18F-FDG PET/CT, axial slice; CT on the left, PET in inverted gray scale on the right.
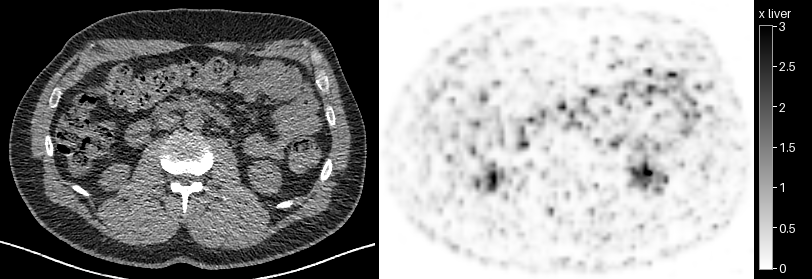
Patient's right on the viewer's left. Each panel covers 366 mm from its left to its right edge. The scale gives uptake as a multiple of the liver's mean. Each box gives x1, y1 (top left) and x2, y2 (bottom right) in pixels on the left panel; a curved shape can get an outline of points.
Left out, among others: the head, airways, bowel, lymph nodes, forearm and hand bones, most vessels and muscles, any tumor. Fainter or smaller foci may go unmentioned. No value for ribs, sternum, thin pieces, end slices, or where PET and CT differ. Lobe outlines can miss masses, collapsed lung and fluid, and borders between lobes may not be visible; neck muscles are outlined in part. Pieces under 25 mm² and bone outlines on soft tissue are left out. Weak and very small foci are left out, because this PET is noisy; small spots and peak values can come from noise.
Abdomen.
Anatomy and uptake:
Left kidney: x1=250 y1=160 x2=281 y2=194; mean uptake 1.8 times the liver's
Right kidney: x1=99 y1=163 x2=129 y2=190; mean uptake 1.8 times the liver's
Aorta: x1=184 y1=112 x2=203 y2=130; mean uptake 1.1 times the liver's
Inferior vena cava: x1=157 y1=114 x2=178 y2=128; mean uptake 0.7 times the liver's
Left deep back muscles: x1=190 y1=197 x2=263 y2=246; mean uptake 0.2 times the liver's
Right deep back muscles: x1=102 y1=197 x2=180 y2=242; mean uptake 0.2 times the liver's
Left psoas: x1=212 y1=140 x2=237 y2=183; mean uptake 0.2 times the liver's
Right psoas: x1=135 y1=143 x2=160 y2=183; mean uptake 0.3 times the liver's
Vertebra: x1=161 y1=150 x2=212 y2=174 and outline 172,183 177,183 183,187 191,186 193,183 202,183 208,189 192,191 186,198 184,211 183,195 180,191 172,191 170,188
Right ribs: x1=49 y1=90 x2=58 y2=106 and x1=46 y1=137 x2=52 y2=156 and x1=73 y1=186 x2=88 y2=196
Left ribs: x1=318 y1=82 x2=328 y2=88 and x1=327 y1=109 x2=334 y2=125 and x1=321 y1=161 x2=331 y2=180 and x1=276 y1=201 x2=291 y2=206
On PET there is increased uptake at x1=254 y1=163 x2=273 y2=178, in or next to the left kidney (peak over 3 x liver, where the scale ends). Increased uptake in or close to the right kidney lies at x1=110 y1=171 x2=117 y2=188; peak over 3 x liver, where the scale ends.